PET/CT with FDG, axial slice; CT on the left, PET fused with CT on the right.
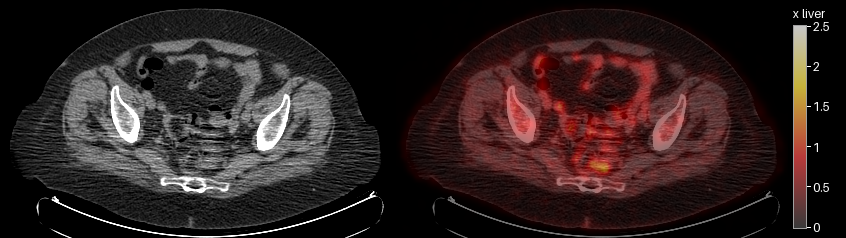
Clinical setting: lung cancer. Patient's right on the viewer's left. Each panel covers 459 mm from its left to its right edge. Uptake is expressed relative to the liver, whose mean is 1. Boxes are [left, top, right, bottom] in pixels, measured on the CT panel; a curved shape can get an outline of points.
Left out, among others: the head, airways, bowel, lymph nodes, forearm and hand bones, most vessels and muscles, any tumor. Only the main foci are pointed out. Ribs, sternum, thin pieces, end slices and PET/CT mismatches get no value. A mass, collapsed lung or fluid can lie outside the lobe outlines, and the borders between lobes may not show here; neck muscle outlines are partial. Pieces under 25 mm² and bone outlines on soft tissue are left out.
Pelvis.
Outlined structures:
Left external iliac artery: [245, 102, 251, 110]
Right external iliac artery: [143, 91, 150, 98]
Left external iliac vein: [241, 110, 249, 123]
Right external iliac vein: [146, 98, 155, 109]
Left gluteus maximus: outline 320,148 323,151 323,161 309,173 273,182 241,195 231,191 233,185 260,168 304,156; about 0.3 x liver
Right gluteus maximus: outline 71,138 142,165 155,176 158,186 150,189 76,160 68,151; about 0.3 x liver
Left gluteus medius: [273, 93, 328, 158]; about 0.3 x liver
Right gluteus medius: [65, 83, 95, 140]; about 0.4 x liver
Left gluteus minimus: outline 299,93 304,96 302,122 292,137 283,146 278,146 292,120 293,100; about 0.3 x liver
Right gluteus minimus: [90, 82, 118, 137]; about 0.4 x liver
Left iliopsoas muscle: outline 288,80 293,82 293,86 279,104 261,120 254,120 249,111 250,105 268,97; about 0.3 x liver
Right iliopsoas muscle: outline 110,71 142,96 143,109 139,114 128,105 118,88 109,80; about 0.4 x liver
Left iliac bone: [257, 95, 289, 150]; about 0.6 x liver
Right iliac bone: [111, 86, 138, 142]; about 0.8 x liver
Sacrum: [161, 177, 228, 192]; about 0.4 x liver